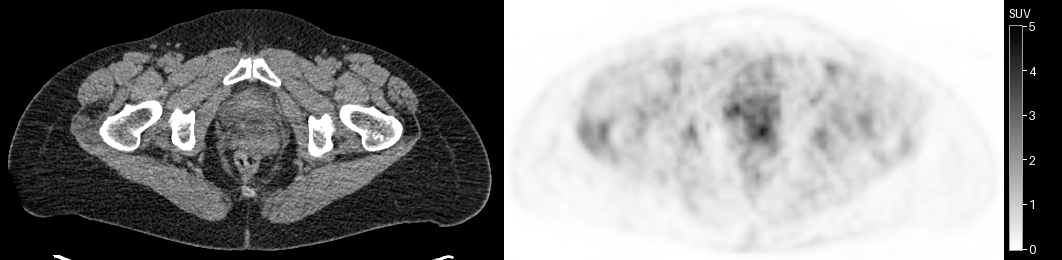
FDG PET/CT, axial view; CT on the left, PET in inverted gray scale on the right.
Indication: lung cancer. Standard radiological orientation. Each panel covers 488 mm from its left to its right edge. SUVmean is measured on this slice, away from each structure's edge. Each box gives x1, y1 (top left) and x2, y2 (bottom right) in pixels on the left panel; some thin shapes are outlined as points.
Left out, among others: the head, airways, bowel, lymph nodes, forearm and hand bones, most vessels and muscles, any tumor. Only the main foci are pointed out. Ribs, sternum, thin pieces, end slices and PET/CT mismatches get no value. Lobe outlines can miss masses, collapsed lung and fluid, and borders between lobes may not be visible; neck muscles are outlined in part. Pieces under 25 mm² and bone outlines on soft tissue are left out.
The slice passes through the pelvis.
Anatomy and uptake:
- Urinary bladder: x1=225 y1=98 x2=277 y2=136; peak SUV 4.4 in this picture
- Left gluteus maximus: x1=264 y1=153 x2=397 y2=222; SUVmean about 0.7
- Right gluteus maximus: x1=102 y1=151 x2=226 y2=218; SUVmean about 0.7
- Left iliopsoas: x1=339 y1=73 x2=366 y2=99; SUVmean about 1.0
- Right iliopsoas: x1=132 y1=70 x2=161 y2=95; SUVmean about 0.8
- Left ischium: x1=309 y1=116 x2=332 y2=156; SUVmean about 1.7
- Left pubic bone: x1=253 y1=59 x2=280 y2=85; SUVmean about 1.7
- Right ischium: x1=172 y1=111 x2=194 y2=150; SUVmean about 1.6
- Right pubic bone: x1=224 y1=59 x2=251 y2=84; SUVmean about 1.6
- Left femur: x1=339 y1=104 x2=401 y2=150; SUVmean about 1.1
- Right femur: x1=100 y1=99 x2=162 y2=150; SUVmean about 1.1
Increased uptake in or close to the urinary bladder lies at x1=256 y1=128 x2=261 y2=134; peak SUV 4.4 in this picture.